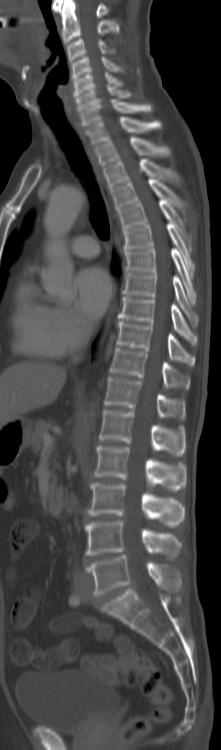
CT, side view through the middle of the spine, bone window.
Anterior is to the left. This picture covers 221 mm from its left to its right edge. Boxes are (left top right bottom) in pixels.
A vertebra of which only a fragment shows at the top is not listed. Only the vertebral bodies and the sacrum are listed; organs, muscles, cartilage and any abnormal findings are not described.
Vertebral levels from the top down:
- C2: (62 0 79 41) (only partly shown)
- C3: (68 42 84 57)
- C4: (72 60 90 74)
- C5: (74 76 93 91)
- C6: (77 93 96 107)
- C7: (81 105 99 124)
- T1: (89 125 108 141)
- T2: (97 144 116 163)
- T3: (104 165 127 182)
- T4: (113 186 136 206)
- T5: (119 205 146 227)
- T6: (125 228 152 248)
- T7: (127 251 154 272)
- T8: (125 276 155 296)
- T9: (122 300 154 320)
- T10: (117 324 152 347)
- T11: (111 351 146 376)
- T12: (106 381 139 407)
- L1: (100 411 132 440)
- L2: (97 447 127 476)
- L3: (91 483 124 513)
- L4: (88 522 122 553)
- L5: (91 556 129 593)
- Sacrum and coccyx: (101 588 195 740)